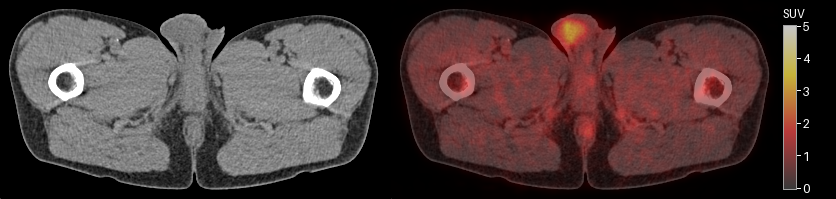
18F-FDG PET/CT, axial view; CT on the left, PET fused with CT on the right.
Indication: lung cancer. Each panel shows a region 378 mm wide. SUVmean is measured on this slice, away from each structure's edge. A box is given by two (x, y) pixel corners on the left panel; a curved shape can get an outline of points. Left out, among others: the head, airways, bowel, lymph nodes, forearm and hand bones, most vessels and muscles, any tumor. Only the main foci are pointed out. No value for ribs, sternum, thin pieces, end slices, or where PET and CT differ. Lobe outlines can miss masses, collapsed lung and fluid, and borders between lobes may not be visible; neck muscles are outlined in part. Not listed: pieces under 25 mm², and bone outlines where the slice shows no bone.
Upper thighs.
| Structure | Location | Uptake |
|---|---|---|
| left gluteus maximus | (222, 117)-(340, 172) | mean SUV 0.6 |
| right gluteus maximus | (48, 112)-(166, 168) | mean SUV 0.6 |
| left femur | (303, 68)-(340, 106) | mean SUV 1.1 |
| right femur | (48, 63)-(83, 100) | mean SUV 1.0 |